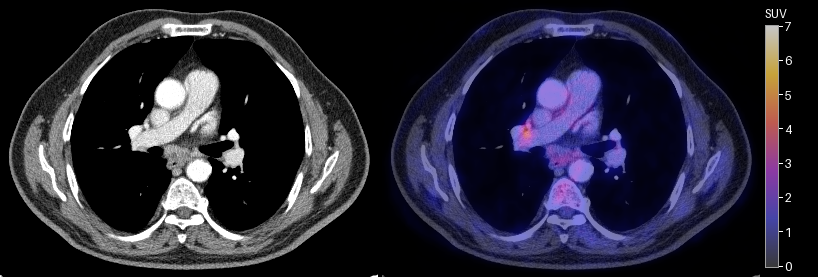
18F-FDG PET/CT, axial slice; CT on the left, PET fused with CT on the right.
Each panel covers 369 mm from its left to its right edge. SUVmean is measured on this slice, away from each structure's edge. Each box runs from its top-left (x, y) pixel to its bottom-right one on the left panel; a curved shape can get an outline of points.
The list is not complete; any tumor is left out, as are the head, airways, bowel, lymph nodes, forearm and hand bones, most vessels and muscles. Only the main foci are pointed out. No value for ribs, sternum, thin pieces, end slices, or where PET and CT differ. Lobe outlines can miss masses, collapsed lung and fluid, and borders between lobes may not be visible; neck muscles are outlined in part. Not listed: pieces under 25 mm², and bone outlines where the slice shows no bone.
Chest.
Outlined structures:
Left lower lobe: (205, 156) to (300, 229); SUVmean 0.4
Right lower lobe: (87, 153) to (170, 231); SUVmean 0.3
Left upper lobe: (194, 40) to (304, 162); SUVmean 0.3
Right upper lobe: (71, 36) to (192, 196); SUVmean 0.3
Aorta: (156, 80) to (184, 108) and (187, 160) to (210, 182); SUVmean 1.8
Pulmonary artery: outline (194, 70) (204, 70) (215, 76) (216, 89) (212, 100) (193, 116) (180, 134) (158, 145) (141, 145) (137, 138) (142, 132) (167, 123) (185, 108) (188, 97) (185, 80) and (228, 149) to (244, 165); SUVmean 1.6
Left deep back muscles: (188, 226) to (224, 248); SUVmean 1.3
Right deep back muscles: (148, 226) to (176, 246); SUVmean 0.6
Left scapula: (311, 152) to (337, 192)
Right scapula: (39, 147) to (65, 200)
Sternum: (171, 24) to (209, 35)
Vertebrae (parts of two levels): (165, 178) to (203, 209) and (165, 217) to (203, 228) and (179, 235) to (184, 242); SUVmean 2.2
Right ribs: (82, 55) to (110, 92) and (64, 112) to (73, 139) and (67, 164) to (79, 203) and (110, 214) to (165, 240)
Left ribs: (276, 63) to (298, 94) and (305, 124) to (310, 152) and (287, 172) to (301, 209) and (201, 205) to (246, 239)
Focal uptake in the chest, right of the midline, next to the right upper lobe and the pulmonary artery, at (139, 122) to (148, 129): peak SUV 3.3 in this picture.